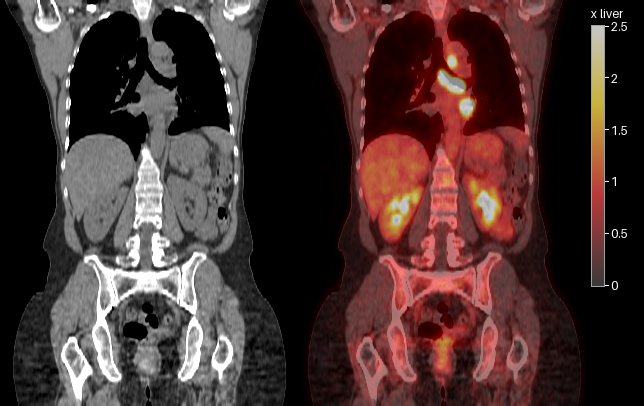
PET/CT with FDG, coronal view; CT on the left, PET fused with CT on the right.
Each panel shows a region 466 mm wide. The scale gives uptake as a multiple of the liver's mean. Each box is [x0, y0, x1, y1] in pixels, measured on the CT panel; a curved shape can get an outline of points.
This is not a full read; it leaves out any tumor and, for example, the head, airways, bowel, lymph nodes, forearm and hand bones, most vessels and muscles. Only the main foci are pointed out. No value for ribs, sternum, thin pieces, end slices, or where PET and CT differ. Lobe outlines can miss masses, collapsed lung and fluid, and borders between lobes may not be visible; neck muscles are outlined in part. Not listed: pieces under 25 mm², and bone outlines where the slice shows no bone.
The plane lies in the middle of the trunk.
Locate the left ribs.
At [175, 6, 184, 11] and [195, 16, 203, 24] and [210, 34, 214, 43] and [216, 53, 220, 61] and [221, 69, 225, 74] and [224, 84, 228, 93] and [227, 103, 231, 115] and [229, 125, 234, 133] and [234, 147, 237, 155] and [235, 175, 236, 183].
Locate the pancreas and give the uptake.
At [193, 169, 209, 186]; mean uptake 0.7 times the liver's.
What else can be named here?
Left gluteus maximus: [224, 290, 242, 343]; mean uptake 0.3 times the liver's
Left scapula: [224, 9, 234, 21]
Left femur: [212, 337, 232, 380]; mean uptake 0.3 times the liver's
Left kidney: [169, 175, 206, 230]; mean uptake 1.5 times the liver's
Pulmonary artery: [157, 62, 169, 74]
Left atrium: [140, 94, 156, 108]
Left psoas: [163, 191, 180, 239]; mean uptake 0.3 times the liver's
Vertebrae (parts of 8 levels): [133, 0, 152, 8] and [137, 9, 148, 18] and [140, 153, 155, 168] and [136, 169, 161, 190] and [136, 194, 161, 211] and [133, 215, 161, 227] and [126, 234, 138, 249] and [152, 234, 168, 252] and [116, 250, 138, 268] and [152, 250, 176, 264]; mean uptake 0.9 times the liver's
Right psoas: [114, 191, 132, 243]; mean uptake 0.4 times the liver's
Right middle lobe: outline 96,87 114,87 114,90 112,90 111,93 84,93 83,96 73,96 72,99 70,99 70,94 81,94 82,91 95,91
Spleen: [203, 128, 231, 152] and [169, 153, 176, 165] and [180, 166, 187, 171]; mean uptake 0.6 times the liver's
Stomach: [171, 134, 206, 165]; mean uptake 0.9 times the liver's
Sacrum: [111, 269, 180, 302]; mean uptake 0.8 times the liver's
Right humerus: [36, 0, 60, 30]; mean uptake 0.4 times the liver's
Left upper lobe: [153, 9, 223, 93]; mean uptake 0.2 times the liver's
Right upper lobe: [70, 12, 138, 93]; mean uptake 0.2 times the liver's
Right gluteus medius: [55, 262, 94, 343]; mean uptake 0.3 times the liver's
Right hip bone: outline 84,256 96,256 102,268 108,269 110,272 110,286 113,290 114,305 110,306 104,318 110,337 111,358 119,372 120,380 108,380 106,375 103,374 97,358 98,353 93,343 92,331 97,321 99,281 95,269 92,268 91,264 87,264 84,261; mean uptake 0.8 times the liver's
Right kidney: [84, 187, 127, 239]; mean uptake 1.7 times the liver's
Aorta: [150, 112, 165, 158] and [152, 44, 168, 55]; mean uptake 0.9 times the liver's
Liver: [66, 134, 132, 221]; mean uptake on this slice 1.1 times the whole liver's mean
Right adrenal gland: [128, 175, 131, 180]
Left humerus: [225, 0, 249, 15]; mean uptake 0.3 times the liver's
Right clavicle: [87, 6, 94, 11]
Right femur: [62, 337, 91, 402]; mean uptake 0.4 times the liver's
Left hip bone: [178, 253, 206, 380]; mean uptake 0.7 times the liver's
Right gluteus maximus: [53, 312, 61, 333] and [56, 300, 61, 308]
Left gluteus medius: [196, 262, 226, 333]; mean uptake 0.3 times the liver's
Right lower lobe: [69, 87, 148, 158] and [126, 94, 138, 102]; mean uptake 0.3 times the liver's
Right ribs: [100, 12, 108, 21] and [81, 28, 88, 36] and [73, 50, 77, 55] and [68, 66, 72, 71] and [66, 78, 69, 86] and [66, 97, 70, 108] and [65, 116, 69, 127] and [65, 137, 68, 149] and [62, 159, 64, 171] and [65, 187, 66, 196]
Left lower lobe: [171, 87, 228, 133]; mean uptake 0.3 times the liver's
On PET there is increased uptake at [183, 191, 201, 221], in or next to the left kidney (peak above 2.5 times the liver's mean, the top of the scale). On PET there is increased uptake at [95, 197, 114, 211], [97, 215, 106, 224] and [119, 194, 120, 199], in or next to the right kidney (highest among them: peak above 2.5 times the liver's mean, the top of the scale).
A focus of increased uptake lies in the chest, left of the midline, at [142, 69, 171, 93]; peak above 2.5 times the liver's mean, the top of the scale. Focal uptake in the chest, left of the midline, next to the left lower lobe, at [164, 97, 180, 118]: peak above 2.5 times the liver's mean, the top of the scale. A focus of increased uptake lies in the chest, left of the midline, next to the aorta and the pulmonary artery, at [152, 53, 162, 65]; peak above 2.5 times the liver's mean, the top of the scale.